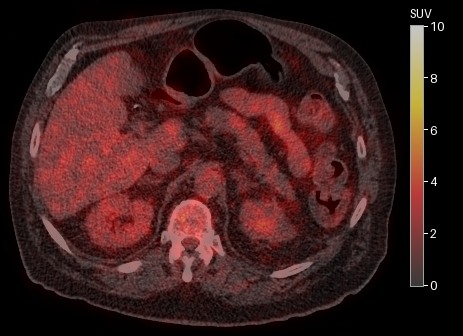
[18F]FDG PET/CT, axial slice; PET fused with CT.
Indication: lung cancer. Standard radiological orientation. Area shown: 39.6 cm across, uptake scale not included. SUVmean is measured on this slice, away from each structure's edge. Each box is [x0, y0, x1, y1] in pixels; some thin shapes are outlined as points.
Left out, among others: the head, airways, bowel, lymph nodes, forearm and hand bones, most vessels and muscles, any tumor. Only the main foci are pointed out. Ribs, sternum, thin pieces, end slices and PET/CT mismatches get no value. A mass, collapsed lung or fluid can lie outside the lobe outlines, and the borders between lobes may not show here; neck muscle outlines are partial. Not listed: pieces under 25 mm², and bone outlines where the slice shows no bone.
Abdomen.
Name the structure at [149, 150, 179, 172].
IVC, mean SUV 1.7, below the liver.
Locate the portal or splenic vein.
At [126, 120, 150, 137] and [239, 150, 248, 162].
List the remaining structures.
Left ribs: [357, 136, 364, 155] and [351, 196, 365, 226] and [211, 236, 224, 254] and [271, 261, 312, 276]
Right ribs: [48, 80, 53, 91] and [31, 123, 39, 154] and [42, 216, 70, 252] and [162, 231, 168, 242] and [117, 261, 139, 271]
Pancreas: outline 216,106 235,113 256,130 273,162 292,186 295,199 286,199 270,183 260,179 254,169 256,166 240,148 233,132 203,125 206,109; mean SUV 1.8, below the liver
Right kidney: [85, 193, 153, 246]; mean SUV 2.7, similar to the liver
Vertebrae (parts of two levels): [168, 200, 213, 263] and [183, 258, 192, 280]; mean SUV 3.0
Liver: [37, 50, 185, 219]; mean SUV 2.4
Stomach with its contents: [162, 19, 287, 105]; mean SUV 0.3, well below the liver
Left kidney: [239, 200, 296, 242]; mean SUV 2.5, similar to the liver
Right paraspinal muscles: [114, 255, 179, 292]; mean SUV 0.8
Left paraspinal muscles: [196, 260, 264, 299]; mean SUV 1.0
Left adrenal: [231, 170, 256, 189]
Aorta: [194, 169, 221, 197]; mean SUV 2.2, similar to the liver
Right adrenal: [137, 175, 161, 185]
There is increased uptake outside the named organs at [274, 117, 280, 130] (SUV up to 4.5 here).